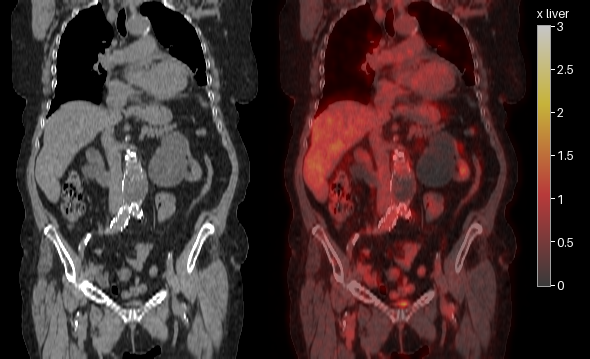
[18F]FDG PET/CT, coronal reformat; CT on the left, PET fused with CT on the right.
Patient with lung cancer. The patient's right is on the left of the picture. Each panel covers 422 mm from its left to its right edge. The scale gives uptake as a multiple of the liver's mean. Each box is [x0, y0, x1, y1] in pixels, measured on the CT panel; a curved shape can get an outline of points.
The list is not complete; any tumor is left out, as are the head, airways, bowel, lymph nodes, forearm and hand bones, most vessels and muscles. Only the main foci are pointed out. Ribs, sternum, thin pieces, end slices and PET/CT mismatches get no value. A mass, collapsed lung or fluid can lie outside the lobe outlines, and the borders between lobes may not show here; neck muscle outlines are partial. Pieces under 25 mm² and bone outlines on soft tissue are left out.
The plane lies in the middle of the trunk.
The urinary bladder is at [127, 300, 141, 308]. Left kidney: [178, 162, 202, 180]. Liver, [35, 100, 105, 202] and [115, 112, 121, 124], mean uptake on this slice 1.1 times the whole liver's mean. Right lower lobe, [48, 72, 100, 115], mean uptake 0.3 times the liver's. Right middle lobe, [57, 59, 105, 83], mean uptake 0.4 times the liver's. Left upper lobe, [140, 3, 205, 83], mean uptake 0.2 times the liver's. Right upper lobe, [57, 3, 112, 68], mean uptake 0.2 times the liver's. The pancreas is at [142, 125, 171, 136], mean uptake 0.5 times the liver's. Stomach, [134, 103, 171, 124], mean uptake 0.7 times the liver's. Myocardium outline 162,59 175,59 176,62 180,62 180,65 187,72 187,83 185,90 182,90 177,96 172,96 171,99 151,99 150,96 146,96 145,91 149,91 150,94 167,94 168,91 175,90 180,80 175,68 154,68 156,62 161,62: mean uptake 0.6 times the liver's. The left atrium is at [124, 62, 151, 86], mean uptake 0.7 times the liver's. The right atrium is at [108, 78, 132, 96], mean uptake 0.8 times the liver's. Left ventricle [146, 69, 179, 93]: mean uptake 0.7 times the liver's. Aorta, [122, 153, 147, 202] and [128, 16, 150, 33], mean uptake 0.5 times the liver's. Left common iliac artery at [131, 203, 142, 218]. Left external iliac artery at [167, 253, 172, 271]. Right iliac artery, [108, 206, 130, 230] and [78, 234, 89, 255], mean uptake 1.0 times the liver's. Left external iliac or femoral vein: [165, 268, 172, 286]. Left femoral vein: [172, 293, 178, 308]. Right external iliac or femoral vein: [88, 265, 93, 280]. Right common iliac vein: [110, 206, 117, 211]. Inferior vena cava, [101, 91, 126, 205], mean uptake 0.8 times the liver's. Portal and splenic vein: [139, 131, 144, 139]. Pulmonary artery [108, 37, 154, 61]: mean uptake 0.8 times the liver's. Left gluteus medius at [212, 253, 217, 264]. Right gluteus medius: [39, 250, 48, 277]. The left gluteus minimus is at [200, 243, 210, 267]. The right gluteus minimus is at [48, 240, 59, 286], mean uptake 0.3 times the liver's. The left iliopsoas is at [173, 234, 196, 302], mean uptake 0.3 times the liver's. Right iliopsoas, outline 63,240 66,240 68,246 78,253 87,268 88,277 82,283 78,280 75,265 65,249 and [64, 297, 77, 311], mean uptake 0.4 times the liver's. Left ilium, outline 205,222 209,222 212,225 213,233 209,233 202,240 202,246 196,256 193,267 191,271 187,271 189,256, mean uptake 0.4 times the liver's. The left pubic bone is at outline 161,290 166,290 161,302 151,305 144,312 140,321 133,321 134,309 142,309, mean uptake 0.4 times the liver's. Right acetabulum and pubic bone, outline 83,281 87,281 92,287 101,290 104,296 108,300 112,300 120,309 126,309 127,312 131,312 130,321 124,321 124,318 113,308 110,308 109,305 106,305 105,302 96,302 95,299 89,299 88,296 85,296 79,286, mean uptake 0.6 times the liver's. The right ilium is at outline 48,225 52,225 55,228 55,233 62,243 63,249 66,250 74,265 75,283 72,283 66,277 64,262 61,261 55,243 45,233 45,228, mean uptake 0.5 times the liver's. Right ribs: [89, 0, 96, 5] and [72, 9, 77, 18] and [61, 19, 65, 30] and [56, 34, 60, 43] and [53, 50, 55, 58] and [51, 66, 55, 74] and [52, 78, 55, 90] and [47, 100, 49, 108] and [41, 116, 43, 127] and [35, 140, 38, 146]. Left ribs at [165, 0, 172, 8] and [184, 12, 190, 21] and [201, 44, 204, 52] and [205, 59, 209, 68] and [207, 75, 210, 83] and [208, 91, 213, 99] and [213, 109, 216, 115] and [218, 122, 221, 130].